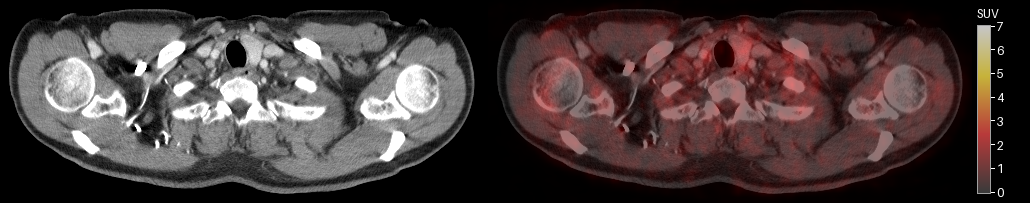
[18F]FDG PET/CT, axial slice; left: CT; right: fused PET/CT.
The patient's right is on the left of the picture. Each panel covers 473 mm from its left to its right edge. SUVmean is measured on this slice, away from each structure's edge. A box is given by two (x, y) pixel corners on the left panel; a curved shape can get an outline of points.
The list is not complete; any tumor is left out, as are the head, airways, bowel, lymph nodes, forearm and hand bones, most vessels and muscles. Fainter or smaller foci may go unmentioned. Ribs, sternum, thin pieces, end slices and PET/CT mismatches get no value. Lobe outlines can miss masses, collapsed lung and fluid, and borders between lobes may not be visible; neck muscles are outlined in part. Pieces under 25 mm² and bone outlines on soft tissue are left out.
The slice passes through the thoracic inlet.
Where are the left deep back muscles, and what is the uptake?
At (244, 122)-(278, 153); SUVmean 0.8.
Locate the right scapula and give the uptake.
At (81, 90)-(125, 117) and (72, 131)-(97, 153); SUVmean 0.7.
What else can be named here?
Left clavicle: (294, 38)-(321, 58); SUVmean 1.0
Vertebrae (parts of two levels): (219, 77)-(257, 99) and (246, 99)-(275, 122) and (202, 102)-(231, 122); SUVmean 0.7
Right thyroid lobe: (214, 36)-(233, 51) and (235, 34)-(243, 44)
Left ribs: (296, 79)-(315, 91) and (266, 100)-(323, 119)
Right humerus: (44, 58)-(94, 112); SUVmean 0.8
Right deep back muscles: (201, 120)-(232, 148); SUVmean 0.8
Right ribs: (175, 82)-(193, 95) and (173, 103)-(209, 118)
Right clavicle: (157, 41)-(185, 68); SUVmean 1.0
Left thyroid lobe: (244, 34)-(262, 65); SUVmean 1.7
Left scapula: (361, 91)-(411, 121) and (381, 130)-(405, 160); SUVmean 0.8
Left humerus: (393, 64)-(440, 113); SUVmean 0.4